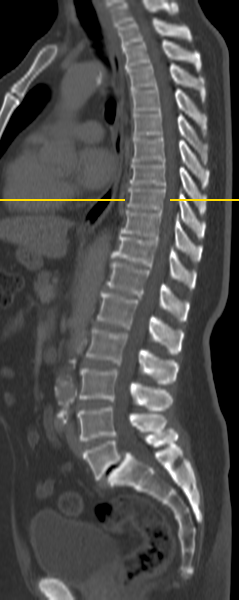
Sagittal CT along the spine; the yellow line, broken over the vertebra, marks the level of the next picture.
The line runs through the body of T9.
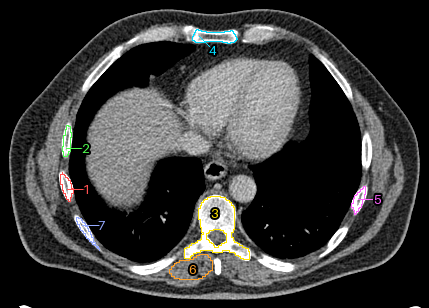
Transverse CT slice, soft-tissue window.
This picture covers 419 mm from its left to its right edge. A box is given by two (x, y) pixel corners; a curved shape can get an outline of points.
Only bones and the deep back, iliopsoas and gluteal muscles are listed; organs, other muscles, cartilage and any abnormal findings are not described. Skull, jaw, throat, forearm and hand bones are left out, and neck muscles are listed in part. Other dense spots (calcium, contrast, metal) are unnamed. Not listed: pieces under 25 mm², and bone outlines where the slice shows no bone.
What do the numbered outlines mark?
1: right 7th rib
2: right 6th rib
3: T9 vertebra
4: sternum
5: left 7th rib
6: right deep back muscles
7: right 8th rib
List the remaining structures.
Part of T8: (214, 259)-(219, 273)
Left 5th rib: outline (322, 57) (329, 61) (344, 78) (352, 94) (350, 99) (348, 99) (333, 74) (323, 64)
Left 6th rib: (362, 135)-(370, 168)
Left 8th rib: (320, 228)-(345, 256)
Left 9th rib: (259, 255)-(292, 270)
Right 5th rib: outline (117, 48) (119, 48) (118, 56) (87, 90) (82, 90) (89, 75)
Right 9th rib: (132, 257)-(175, 273)
Left deep back muscles: (222, 255)-(264, 281)